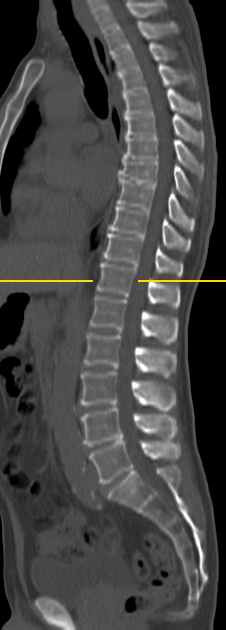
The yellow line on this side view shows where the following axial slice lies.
The line crosses the T12 vertebral body.
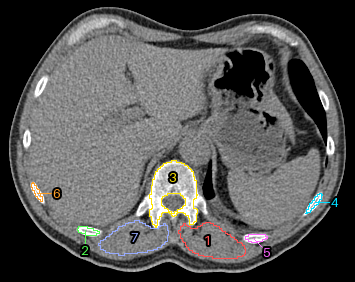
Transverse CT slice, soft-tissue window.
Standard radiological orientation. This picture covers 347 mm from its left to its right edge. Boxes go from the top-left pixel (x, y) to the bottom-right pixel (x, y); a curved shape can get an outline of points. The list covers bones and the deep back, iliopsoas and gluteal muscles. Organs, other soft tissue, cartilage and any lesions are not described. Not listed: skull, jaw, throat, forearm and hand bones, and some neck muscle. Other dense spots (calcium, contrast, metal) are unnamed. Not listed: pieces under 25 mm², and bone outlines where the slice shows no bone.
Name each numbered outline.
1: left deep back muscles
2: right 11th rib
3: T12 vertebra
4: left 10th rib
5: left 11th rib
6: right 10th rib
7: right deep back muscles
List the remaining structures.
Left 8th rib: (319, 91) to (327, 108)
Left 9th rib: (326, 136) to (333, 153)
Left 12th rib: (197, 198) to (206, 212)
Right 8th rib: (35, 76) to (47, 95)
Right 9th rib: (23, 129) to (30, 145)
Right 12th rib: (137, 200) to (147, 214)